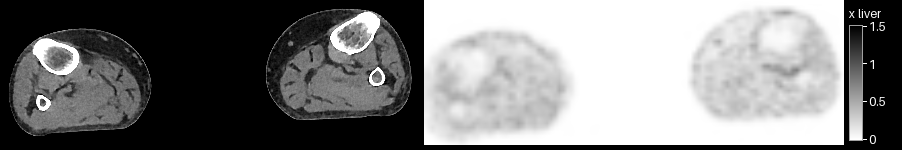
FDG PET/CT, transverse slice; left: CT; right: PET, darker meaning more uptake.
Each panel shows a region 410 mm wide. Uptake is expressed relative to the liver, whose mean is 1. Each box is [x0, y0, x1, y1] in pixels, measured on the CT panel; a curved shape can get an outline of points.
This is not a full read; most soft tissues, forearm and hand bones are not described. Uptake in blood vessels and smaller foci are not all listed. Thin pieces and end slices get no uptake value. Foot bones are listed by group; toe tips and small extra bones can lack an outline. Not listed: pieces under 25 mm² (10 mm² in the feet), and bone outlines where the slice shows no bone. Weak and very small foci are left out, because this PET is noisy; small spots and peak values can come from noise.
Lower legs.
The left fibula is at [370, 67, 385, 84]. The right fibula is at [37, 94, 50, 109]. The left tibia is at [330, 12, 380, 54], mean uptake 0.1 times the liver's. The right tibia is at [32, 38, 79, 73], mean uptake 0.2 times the liver's.